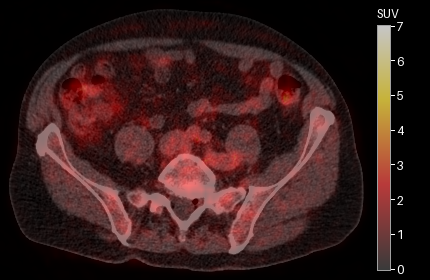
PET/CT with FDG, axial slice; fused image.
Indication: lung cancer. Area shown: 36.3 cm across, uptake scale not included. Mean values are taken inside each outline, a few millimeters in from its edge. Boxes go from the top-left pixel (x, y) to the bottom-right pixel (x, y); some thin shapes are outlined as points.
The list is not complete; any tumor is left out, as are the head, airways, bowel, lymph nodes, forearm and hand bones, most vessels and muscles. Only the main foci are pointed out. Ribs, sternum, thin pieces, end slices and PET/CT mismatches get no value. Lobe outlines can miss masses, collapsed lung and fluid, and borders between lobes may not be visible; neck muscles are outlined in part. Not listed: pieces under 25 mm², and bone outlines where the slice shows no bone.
The slice passes through the pelvis.
Anatomy and uptake:
- Left iliac artery: (209, 151) to (234, 164)
- Left common iliac artery: (198, 130) to (211, 143)
- Right common iliac artery: (185, 125) to (198, 138)
- Left iliac vein: (204, 153) to (234, 169)
- Left common iliac vein: (178, 139) to (192, 150)
- Right common iliac vein: (158, 131) to (180, 157); SUVmean about 1.7
- Left deep back muscles: (189, 224) to (224, 252); SUVmean about 0.9
- Right deep back muscles: (135, 216) to (175, 251); SUVmean about 0.7
- Left gluteus maximus: (253, 219) to (306, 247); SUVmean about 0.8
- Right gluteus maximus: (96, 233) to (109, 240)
- Left gluteus medius: (261, 133) to (337, 226); SUVmean about 0.8
- Right gluteus medius: (41, 158) to (107, 226); SUVmean about 0.7
- Left iliacus: outline (304, 121) (308, 121) (308, 132) (300, 157) (268, 183) (255, 183) (253, 178) (292, 146); SUVmean about 0.7
- Left psoas: (225, 125) to (258, 163); SUVmean about 1.1
- Right psoas: (116, 127) to (152, 161); SUVmean about 1.0
- Right iliacus: outline (72, 155) (106, 175) (111, 179) (111, 183) (102, 183) (82, 172) (73, 161)
- Left ilium: outline (313, 107) (331, 111) (332, 123) (311, 157) (261, 208) (248, 243) (232, 254) (229, 252) (232, 246) (230, 227) (249, 194) (249, 188) (275, 184) (295, 166) (306, 146); SUVmean about 1.4
- Right ilium: outline (50, 122) (57, 124) (67, 157) (81, 174) (96, 184) (117, 190) (131, 221) (131, 234) (126, 239) (129, 246) (113, 232) (112, 222) (98, 198) (51, 155) (46, 152) (39, 154) (36, 149) (38, 135); SUVmean about 1.2
- Sacrum: outline (167, 187) (178, 190) (214, 187) (215, 192) (241, 187) (244, 188) (244, 197) (228, 212) (216, 214) (205, 207) (197, 220) (186, 228) (182, 240) (178, 224) (163, 204) (152, 209) (149, 200) (138, 207) (127, 198) (127, 192) (133, 190) (144, 190) (150, 195) (160, 193) (168, 199) (169, 207) (181, 221) (186, 221) (196, 208) (204, 204) (201, 197) (179, 197) (174, 192) (170, 194); SUVmean about 1.6
- Vertebra: (159, 155) to (215, 189); SUVmean about 1.7